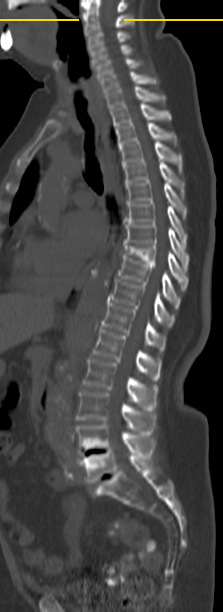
The yellow line on this side view shows where the following axial slice lies.
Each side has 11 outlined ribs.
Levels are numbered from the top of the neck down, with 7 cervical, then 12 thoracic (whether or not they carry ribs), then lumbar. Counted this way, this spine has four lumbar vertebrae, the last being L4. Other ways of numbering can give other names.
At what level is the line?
The slice is at C2.
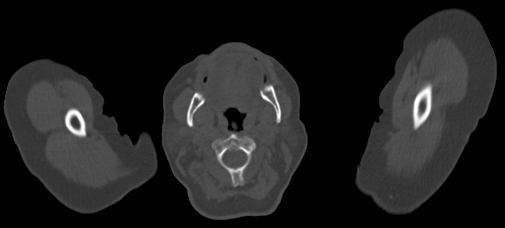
CT, axial slice, bone window.
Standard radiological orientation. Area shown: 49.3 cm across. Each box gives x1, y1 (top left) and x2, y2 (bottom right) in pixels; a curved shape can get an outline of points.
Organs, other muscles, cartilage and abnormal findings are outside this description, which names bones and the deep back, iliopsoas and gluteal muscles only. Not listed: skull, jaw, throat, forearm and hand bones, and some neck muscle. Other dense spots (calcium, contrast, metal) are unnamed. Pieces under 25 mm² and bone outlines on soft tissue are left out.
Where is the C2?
At x1=212 y1=135 x2=254 y2=185.
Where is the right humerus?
At x1=65 y1=108 x2=86 y2=138.
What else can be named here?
Left humerus: x1=411 y1=84 x2=431 y2=130